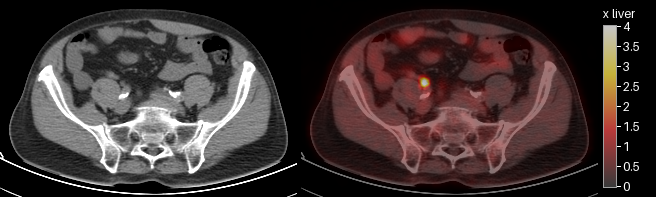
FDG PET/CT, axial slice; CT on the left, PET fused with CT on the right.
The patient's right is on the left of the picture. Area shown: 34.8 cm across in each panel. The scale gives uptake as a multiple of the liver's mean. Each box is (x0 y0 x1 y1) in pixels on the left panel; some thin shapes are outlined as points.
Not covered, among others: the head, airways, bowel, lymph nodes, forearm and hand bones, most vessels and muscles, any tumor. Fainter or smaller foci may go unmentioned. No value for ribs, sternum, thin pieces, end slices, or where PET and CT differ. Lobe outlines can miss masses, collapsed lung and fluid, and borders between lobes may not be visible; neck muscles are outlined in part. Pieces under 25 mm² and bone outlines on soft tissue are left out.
The slice passes through the pelvis.
Left iliac artery: (162 88 182 101). Right iliac artery at (120 87 129 99). The left iliac vein is at (151 92 183 113). The right iliac vein is at (115 100 128 113). The left deep back muscles are at (157 158 183 173), mean uptake 0.4 times the liver's. Right deep back muscles, (121 157 146 172), mean uptake 0.4 times the liver's. The left gluteus maximus is at (208 158 219 164). Left gluteus medius, (206 83 268 155), mean uptake 0.4 times the liver's. The right gluteus medius is at (31 92 100 156), mean uptake 0.4 times the liver's. The right gluteus minimus is at (42 87 58 113). The left iliacus is at outline 237,69 240,70 241,78 232,106 217,118 203,118 203,112 226,95, mean uptake 0.4 times the liver's. Left psoas (184 76 211 105): mean uptake 0.4 times the liver's. Right psoas, (91 79 120 108), mean uptake 0.5 times the liver's. Right iliacus, outline 62,84 68,89 76,107 92,105 103,115 103,120 100,123 89,123 77,116 64,98, mean uptake 0.4 times the liver's. The left ilium is at outline 245,62 254,67 246,97 237,112 208,139 203,149 203,160 191,173 185,148 199,136 202,122 215,123 230,111 239,92, mean uptake 0.6 times the liver's. The right ilium is at outline 47,66 51,66 69,110 89,125 104,125 104,135 119,150 115,172 109,171 101,162 102,148 93,134 68,118 59,109 46,85 38,79, mean uptake 0.5 times the liver's. Sacrum (105 108 200 167): mean uptake 0.5 times the liver's.
Further areas of uptake in the abdomen or pelvis: (119 77 127 87); peak above 4 times the liver's mean, the top of the scale.